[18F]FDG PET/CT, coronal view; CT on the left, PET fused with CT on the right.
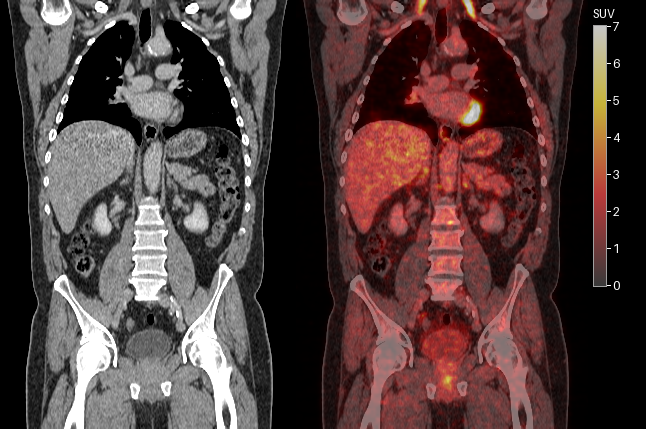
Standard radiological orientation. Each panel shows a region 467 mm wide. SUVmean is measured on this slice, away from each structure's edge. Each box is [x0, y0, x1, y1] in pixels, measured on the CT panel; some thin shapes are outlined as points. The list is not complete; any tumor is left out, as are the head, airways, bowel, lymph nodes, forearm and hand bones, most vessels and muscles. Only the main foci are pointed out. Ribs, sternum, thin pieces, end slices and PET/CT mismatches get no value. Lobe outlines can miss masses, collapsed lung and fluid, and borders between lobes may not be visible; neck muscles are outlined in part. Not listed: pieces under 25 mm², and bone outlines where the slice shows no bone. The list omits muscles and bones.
The plane lies in the middle of the trunk.
| Structure | Location | Uptake |
|---|---|---|
| left adrenal gland | [166, 174, 176, 192] | - |
| right adrenal gland | [120, 178, 129, 184] | - |
| urinary bladder | [126, 330, 168, 357] | peak SUV 3.2 in this picture |
| left kidney | [183, 204, 207, 231] | - |
| right kidney | [94, 204, 110, 233] | - |
| liver | [48, 120, 127, 233] | SUVmean 2.5 |
| left lower lobe | [163, 90, 239, 136] | SUVmean 0.4, well below the liver |
| right lower lobe | outline 87,103 98,107 109,107 110,109 126,107 129,112 129,119 134,120 139,127 140,141 138,143 135,140 132,131 127,126 110,123 106,119 84,119 81,115 57,132 63,119 66,105 86,105 | SUVmean 0.5, well below the liver |
| right middle lobe | [67, 92, 125, 108] | SUVmean 0.5, well below the liver |
| left upper lobe | [165, 21, 225, 110] | SUVmean 0.5, well below the liver |
| right upper lobe | [69, 22, 133, 96] | SUVmean 0.5, well below the liver |
| pancreas | [170, 163, 195, 181] | SUVmean 2.1, below the liver |
| stomach | [166, 129, 206, 158] | SUVmean 2.2, similar to the liver |
| left atrium | [132, 90, 171, 119] | SUVmean 1.8, below the liver |
| aorta | [143, 142, 161, 192] and [147, 37, 169, 55] | SUVmean 2.1, below the liver |
| left iliac artery | [169, 294, 181, 319] | - |
| left iliac vein | [158, 292, 169, 306] | - |
| left external iliac vein | [176, 318, 184, 331] | - |
| right iliac vein | outline 125,288 131,288 131,295 129,299 122,303 117,327 114,329 112,327 112,318 118,308 | SUVmean 1.3, below the liver |
| inferior vena cava | [125, 133, 134, 171] | - |
| portal and splenic vein | [168, 169, 173, 173] | - |
| pulmonary artery | [130, 75, 151, 91] and [155, 66, 172, 80] | SUVmean 1.6, below the liver |
A focus of increased uptake lies in the lower neck, left of the midline, at [166, 0, 178, 18]; peak above SUV 7, the top of the scale. A focus of increased uptake lies in the lower neck, right of the midline, at [122, 0, 129, 12]; peak SUV 6.5 in this picture.
There is also increased uptake at [149, 377, 154, 383] (peak SUV 5.3 in this picture), outside the named organs.